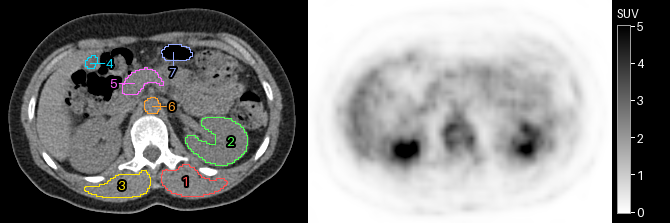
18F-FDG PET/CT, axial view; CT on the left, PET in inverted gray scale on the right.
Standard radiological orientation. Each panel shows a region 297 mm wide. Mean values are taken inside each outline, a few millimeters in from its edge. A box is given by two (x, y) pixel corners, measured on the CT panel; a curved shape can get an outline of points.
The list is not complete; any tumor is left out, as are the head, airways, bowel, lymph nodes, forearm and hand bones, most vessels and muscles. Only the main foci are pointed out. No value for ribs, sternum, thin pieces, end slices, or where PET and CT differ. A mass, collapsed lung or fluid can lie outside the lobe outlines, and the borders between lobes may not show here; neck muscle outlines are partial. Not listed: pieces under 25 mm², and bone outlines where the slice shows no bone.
Abdominal level.
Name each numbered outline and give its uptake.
1: left deep back muscles, SUVmean 0.4
2: left kidney, SUVmean 3.0
3: right deep back muscles, SUVmean 0.5
4: gallbladder
5: pancreas, SUVmean 1.7
6: aorta, SUVmean 1.8
7: stomach
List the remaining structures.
Right kidney: (70, 118)-(120, 173); SUVmean 3.2
Liver: (36, 52)-(90, 159); SUVmean 2.2
Inferior vena cava: (118, 97)-(135, 111)
Left psoas: (171, 134)-(180, 148)
Right psoas: (122, 135)-(130, 154)
Vertebra: (119, 115)-(187, 169); SUVmean 2.9
Right ribs: (28, 97)-(33, 117) and (42, 152)-(55, 166) and (85, 177)-(103, 180)
Left ribs: (262, 81)-(271, 99) and (256, 137)-(267, 157) and (201, 167)-(217, 174)
On PET there is increased uptake at (209, 140)-(225, 155), in or next to the left kidney (peak above SUV 5, the top of the scale). Increased uptake in or close to the right kidney lies at (85, 140)-(110, 159); peak above SUV 5, the top of the scale.